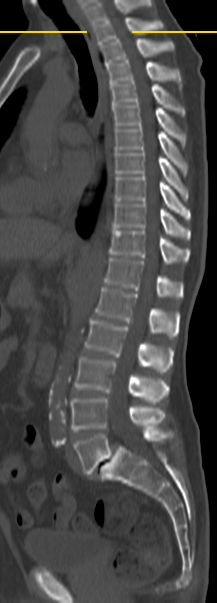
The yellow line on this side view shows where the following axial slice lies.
Level: T2.
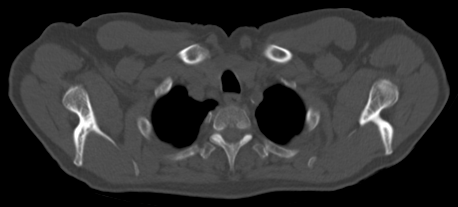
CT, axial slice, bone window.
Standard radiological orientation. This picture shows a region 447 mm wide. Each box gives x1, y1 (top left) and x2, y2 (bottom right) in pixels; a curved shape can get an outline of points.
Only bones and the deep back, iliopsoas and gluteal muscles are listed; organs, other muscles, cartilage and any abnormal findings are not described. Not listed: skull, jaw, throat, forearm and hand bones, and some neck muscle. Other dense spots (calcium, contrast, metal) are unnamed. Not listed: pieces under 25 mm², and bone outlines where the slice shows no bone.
The T2 vertebra is at x1=213 y1=105 x2=249 y2=131 and outline 215,133 230,144 244,136 246,138 251,136 235,153 232,169 224,148 210,140 210,136. Part of T3: x1=201 y1=142 x2=214 y2=157 and x1=253 y1=144 x2=266 y2=157. The left 1st rib is at x1=281 y1=78 x2=295 y2=87. The left 2nd rib is at x1=306 y1=108 x2=318 y2=129. The left 3rd rib is at x1=264 y1=142 x2=297 y2=157. The right 1st rib is at x1=155 y1=78 x2=171 y2=97. Right 2nd rib at x1=138 y1=118 x2=151 y2=138. Right 3rd rib: x1=172 y1=146 x2=199 y2=158. Left clavicle at x1=263 y1=44 x2=292 y2=62. Right clavicle at x1=176 y1=44 x2=208 y2=64. The left scapula is at x1=358 y1=79 x2=398 y2=154. Right scapula at outline 76,85 86,91 98,127 110,139 90,135 84,146 81,165 74,163 72,139 79,119 62,101 67,90. Left deep back muscles: x1=238 y1=148 x2=263 y2=172. The right deep back muscles are at x1=195 y1=150 x2=225 y2=174.